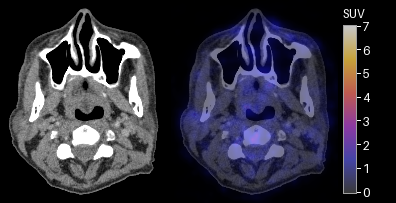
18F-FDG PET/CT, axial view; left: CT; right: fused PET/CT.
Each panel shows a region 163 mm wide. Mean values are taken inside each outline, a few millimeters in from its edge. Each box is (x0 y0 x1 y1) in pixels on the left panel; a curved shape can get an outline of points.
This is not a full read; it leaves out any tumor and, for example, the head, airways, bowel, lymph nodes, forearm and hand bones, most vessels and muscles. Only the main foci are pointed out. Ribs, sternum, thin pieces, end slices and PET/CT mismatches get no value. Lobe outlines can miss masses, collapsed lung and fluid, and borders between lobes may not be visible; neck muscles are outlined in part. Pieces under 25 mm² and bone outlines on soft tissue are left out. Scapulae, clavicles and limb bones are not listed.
Level of the upper cervical spine.
[{"structure": "cervical vertebrae (parts of two levels)", "location": "(73 125 97 144) and (50 131 56 138) and (107 131 114 139) and (58 143 69 158) and (95 145 112 158) and (63 150 71 158)"}]